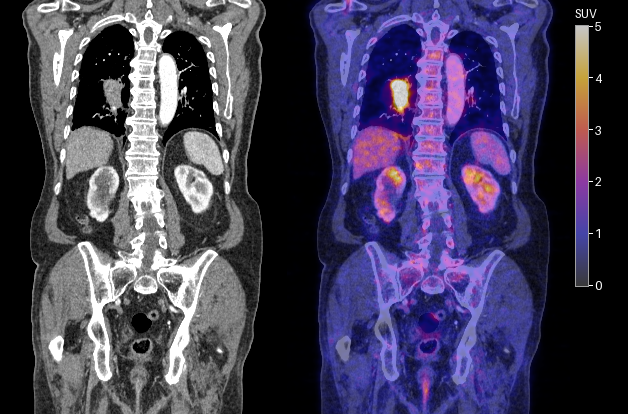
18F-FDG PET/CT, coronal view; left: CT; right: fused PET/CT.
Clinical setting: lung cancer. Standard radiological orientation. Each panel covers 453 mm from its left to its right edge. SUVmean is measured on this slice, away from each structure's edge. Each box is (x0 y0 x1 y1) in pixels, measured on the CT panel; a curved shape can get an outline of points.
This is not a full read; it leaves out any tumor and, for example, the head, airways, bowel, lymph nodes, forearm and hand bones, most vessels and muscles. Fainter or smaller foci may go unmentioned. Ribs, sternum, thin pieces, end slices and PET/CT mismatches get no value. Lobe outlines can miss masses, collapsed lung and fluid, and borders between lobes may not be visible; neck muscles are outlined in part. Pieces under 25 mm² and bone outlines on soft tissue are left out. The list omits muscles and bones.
The plane lies in the back part of the trunk.
The left kidney is at (174 164 211 212), SUVmean 2.6. Right kidney (87 165 118 221): SUVmean 2.3. Liver (65 127 113 178): SUVmean 2.3. Left lower lobe, (163 31 217 143), SUVmean 0.8. Right lower lobe (72 61 129 133) and (102 112 105 114): SUVmean 0.8. Right upper lobe (79 24 133 75): SUVmean 0.8. Spleen, (183 131 223 174), SUVmean 1.8. Aorta, (159 55 176 125), SUVmean 2.0.
Increased uptake in or close to the left kidney lies at (189 175 191 179); peak SUV 4.3 in this picture. On PET there is increased uptake at (103 170 111 179), in or next to the right kidney (peak SUV 4.7 in this picture).
Focal uptake in the chest, right of the midline, next to the right lower lobe, at (103 79 122 111): peak above SUV 5, the top of the scale.